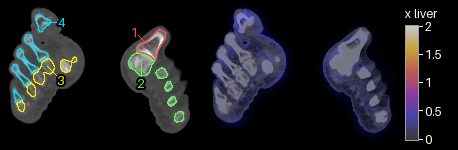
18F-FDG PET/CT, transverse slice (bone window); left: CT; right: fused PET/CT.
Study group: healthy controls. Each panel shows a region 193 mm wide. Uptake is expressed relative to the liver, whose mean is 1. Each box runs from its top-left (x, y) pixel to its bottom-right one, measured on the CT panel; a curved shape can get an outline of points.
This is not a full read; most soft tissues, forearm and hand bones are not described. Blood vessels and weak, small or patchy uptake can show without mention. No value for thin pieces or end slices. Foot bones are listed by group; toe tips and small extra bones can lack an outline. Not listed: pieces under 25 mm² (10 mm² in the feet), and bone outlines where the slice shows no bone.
Ankle or foot level.
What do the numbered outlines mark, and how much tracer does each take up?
1: left toe bones, about 0.1 x liver
2: left metatarsals, about 0.1 x liver
3: right metatarsals, about 0.1 x liver
4: right toe bones